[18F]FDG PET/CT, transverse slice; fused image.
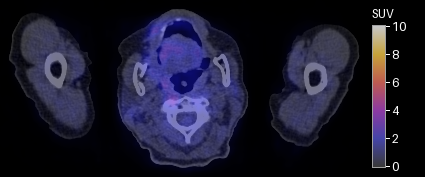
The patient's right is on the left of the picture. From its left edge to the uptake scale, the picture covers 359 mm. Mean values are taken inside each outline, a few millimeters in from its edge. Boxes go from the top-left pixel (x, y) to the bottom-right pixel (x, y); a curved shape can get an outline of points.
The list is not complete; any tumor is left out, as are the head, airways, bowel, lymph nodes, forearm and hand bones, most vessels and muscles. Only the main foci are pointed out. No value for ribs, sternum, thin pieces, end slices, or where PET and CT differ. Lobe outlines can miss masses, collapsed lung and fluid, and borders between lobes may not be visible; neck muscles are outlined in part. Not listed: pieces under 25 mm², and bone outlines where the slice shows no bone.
Level of the upper cervical spine.
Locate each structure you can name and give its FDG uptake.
Anatomy and uptake:
Left humerus: (304, 62) to (326, 95); SUVmean 0.5
Right humerus: (45, 52) to (66, 88); SUVmean 0.5
Cervical vertebra: (162, 97) to (208, 143); SUVmean 1.7
A focus of increased uptake lies at the level of the upper neck, right of the midline, next to the spine, at (168, 95) to (177, 99); peak SUV 3.0 in this picture. Focal uptake at the level of the upper neck, over 4 cm in front of the spine, at (161, 47) to (172, 57): peak SUV 2.7 in this picture. At the edge of a vertebra, degenerative change or muscle can take up FDG; infection, inflammation or a tumor can look the same.